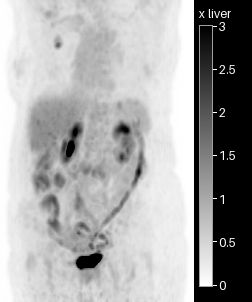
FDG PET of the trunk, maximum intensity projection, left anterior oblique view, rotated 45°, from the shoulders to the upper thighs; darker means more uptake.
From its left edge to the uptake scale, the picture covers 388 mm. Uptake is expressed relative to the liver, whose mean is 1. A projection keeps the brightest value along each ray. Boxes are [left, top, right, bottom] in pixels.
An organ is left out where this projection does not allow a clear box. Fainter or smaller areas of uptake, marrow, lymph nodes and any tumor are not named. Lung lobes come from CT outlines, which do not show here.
Right thyroid lobe [75, 1, 85, 17]: projected value about 0.6 x the liver's mean. The heart is at [64, 69, 119, 105], peak uptake 1.0 times the liver's mean. The liver is at [24, 94, 99, 165], projected value about 1.1 x the liver's mean. Left kidney, [107, 120, 138, 170], peak over 3 x liver, where the scale ends. Right kidney, [54, 119, 85, 172], peak over 3 x liver, where the scale ends. The urinary bladder is at [72, 249, 104, 270], peak over 3 x liver, where the scale ends.
A focus of increased uptake lies in the right lung field, in or next to the right upper lobe, at [54, 41, 61, 47]; peak uptake 1.8 times the liver's mean.
Further areas of uptake project over the abdomen or pelvis at [133, 164, 141, 182]; peak over 3 x liver, where the scale ends.